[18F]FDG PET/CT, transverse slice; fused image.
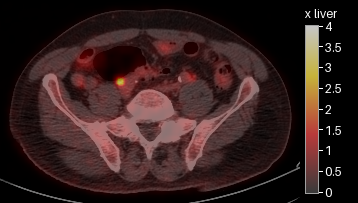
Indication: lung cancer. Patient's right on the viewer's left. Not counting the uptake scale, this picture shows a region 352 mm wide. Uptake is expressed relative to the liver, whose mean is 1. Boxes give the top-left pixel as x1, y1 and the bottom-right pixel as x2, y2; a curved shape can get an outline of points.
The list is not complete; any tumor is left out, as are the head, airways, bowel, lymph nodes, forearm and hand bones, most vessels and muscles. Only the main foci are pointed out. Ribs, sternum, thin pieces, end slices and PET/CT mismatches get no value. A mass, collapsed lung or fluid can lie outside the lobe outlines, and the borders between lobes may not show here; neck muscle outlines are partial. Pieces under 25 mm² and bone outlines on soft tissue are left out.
The slice passes through the pelvis.
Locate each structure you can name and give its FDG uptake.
| Structure | Location | Uptake |
|---|---|---|
| left iliac artery | x1=178 y1=72 x2=189 y2=82 | - |
| right iliac artery | x1=119 y1=76 x2=137 y2=87 | - |
| left iliac vein | x1=158 y1=85 x2=175 y2=92 | - |
| right iliac vein | x1=120 y1=86 x2=132 y2=98 | - |
| left deep back muscles | x1=154 y1=146 x2=182 y2=178 | mean uptake 0.3 times the liver's |
| right deep back muscles | x1=122 y1=145 x2=144 y2=178 | mean uptake 0.3 times the liver's |
| left gluteus maximus | x1=207 y1=157 x2=217 y2=162 | - |
| right gluteus maximus | x1=60 y1=151 x2=102 y2=173 | mean uptake 0.3 times the liver's |
| left gluteus medius | x1=206 y1=100 x2=255 y2=150 | mean uptake 0.3 times the liver's |
| right gluteus medius | x1=39 y1=94 x2=96 y2=151 | mean uptake 0.3 times the liver's |
| left iliopsoas | x1=178 y1=80 x2=236 y2=118 | mean uptake 0.2 times the liver's |
| right iliopsoas | x1=62 y1=85 x2=119 y2=121 | mean uptake 0.4 times the liver's |
| left ilium | outline 247,77 253,79 258,90 208,136 200,156 189,169 185,151 194,130 202,121 213,119 231,108 238,97 242,82 | mean uptake 0.7 times the liver's |
| right ilium | outline 48,74 55,76 61,99 72,113 84,122 97,122 101,125 118,150 120,162 117,171 110,168 90,136 54,104 43,85 43,79 | mean uptake 0.7 times the liver's |
| sacrum | outline 135,115 143,118 139,118 135,124 141,136 148,142 153,141 169,122 188,119 194,121 195,126 178,136 166,135 158,141 148,157 137,137 118,136 104,130 102,126 102,123 120,117 130,119 | mean uptake 0.7 times the liver's |
| vertebra | x1=127 y1=90 x2=172 y2=118 and x1=163 y1=136 x2=174 y2=141 | mean uptake 0.7 times the liver's |
A focus of increased uptake lies at the edge of the right iliac artery, at x1=117 y1=78 x2=123 y2=84; peak uptake 3.2 times the liver's mean.